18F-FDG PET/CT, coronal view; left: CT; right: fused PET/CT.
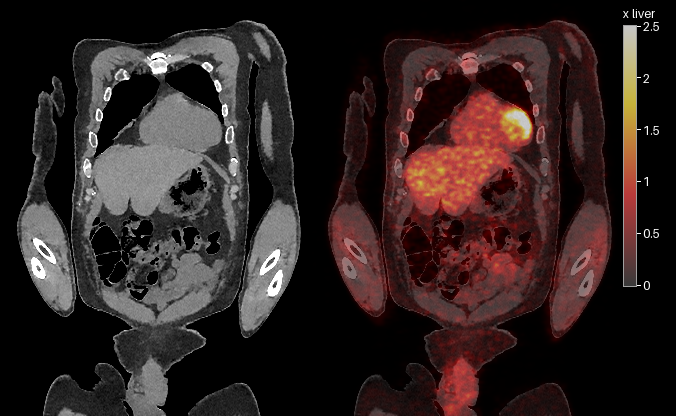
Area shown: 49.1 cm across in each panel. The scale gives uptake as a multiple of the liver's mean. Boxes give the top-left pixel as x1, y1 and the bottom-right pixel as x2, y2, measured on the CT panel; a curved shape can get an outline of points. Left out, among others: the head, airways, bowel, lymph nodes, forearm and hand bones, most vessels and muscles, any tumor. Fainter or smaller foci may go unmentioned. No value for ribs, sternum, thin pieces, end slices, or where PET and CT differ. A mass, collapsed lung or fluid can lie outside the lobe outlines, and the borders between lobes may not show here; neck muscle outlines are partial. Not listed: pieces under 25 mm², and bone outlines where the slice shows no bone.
The plane lies in the front part of the trunk.
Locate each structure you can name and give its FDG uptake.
The liver is at x1=94 y1=144 x2=202 y2=214, here 1.0 times the whole liver's mean. Right middle lobe outline 144,99 149,99 141,106 139,113 117,130 111,137 111,143 96,153 98,130 103,110 119,106 124,102: mean uptake 0.1 times the liver's. Left upper lobe x1=166 y1=65 x2=222 y2=120: mean uptake 0.1 times the liver's. The right upper lobe is at x1=104 y1=75 x2=158 y2=109, mean uptake 0.1 times the liver's. Stomach, x1=159 y1=162 x2=208 y2=215, mean uptake 0.3 times the liver's. Myocardium x1=190 y1=110 x2=220 y2=145: mean uptake 1.9 times the liver's. The left ventricle is at x1=201 y1=120 x2=215 y2=139. Right ventricle x1=141 y1=92 x2=205 y2=150: mean uptake 0.8 times the liver's. Sternum: x1=150 y1=51 x2=167 y2=74. Right ribs at x1=115 y1=69 x2=127 y2=79 and x1=103 y1=87 x2=110 y2=99 and x1=96 y1=109 x2=102 y2=120 and x1=88 y1=131 x2=95 y2=145 and x1=82 y1=159 x2=89 y2=170. Left ribs at x1=202 y1=62 x2=211 y2=70 and x1=214 y1=80 x2=221 y2=91 and x1=222 y1=104 x2=226 y2=115 and x1=225 y1=126 x2=233 y2=143.